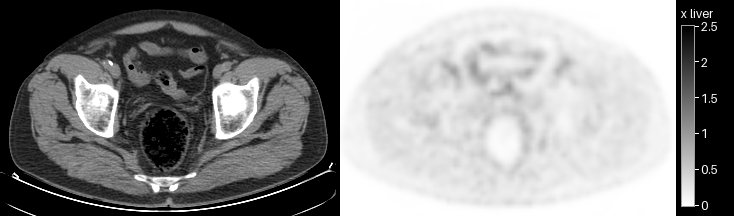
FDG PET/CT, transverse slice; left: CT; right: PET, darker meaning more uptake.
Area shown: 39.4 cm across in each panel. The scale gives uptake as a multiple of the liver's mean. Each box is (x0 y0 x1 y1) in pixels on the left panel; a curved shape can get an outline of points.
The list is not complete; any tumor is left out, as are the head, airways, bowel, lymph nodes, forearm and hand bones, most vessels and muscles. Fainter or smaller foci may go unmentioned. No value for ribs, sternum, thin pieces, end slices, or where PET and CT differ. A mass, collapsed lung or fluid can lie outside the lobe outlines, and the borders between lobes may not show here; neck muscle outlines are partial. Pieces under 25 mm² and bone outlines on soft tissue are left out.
The slice passes through the pelvis.
Outlined structures:
Left external iliac or femoral artery: (222 62 231 70)
Right external iliac or femoral artery: (103 61 111 68)
Left external iliac or femoral vein: (213 65 223 78)
Right external iliac or femoral vein: (109 64 120 77)
Left gluteus maximus: (189 137 299 189); about 0.2 x liver
Right gluteus maximus: (42 138 137 191); about 0.3 x liver
Left gluteus medius: (259 92 304 140); about 0.3 x liver
Right gluteus medius: (30 90 64 139); about 0.3 x liver
Left gluteus minimus: outline 276,86 284,90 277,107 255,132 243,136; about 0.3 x liver
Right gluteus minimus: outline 55,84 62,88 84,129 73,126 56,107 53,97; about 0.3 x liver
Left iliopsoas muscle: (224 59 279 82); about 0.3 x liver
Right iliopsoas muscle: (60 56 109 84); about 0.3 x liver
Left iliac bone and acetabulum: (213 78 258 138); about 0.2 x liver
Right iliac bone and acetabulum: (75 76 117 137); about 0.3 x liver
Sacrum: outline 191,173 194,173 194,176 181,179 173,190 168,185 160,185 155,191 148,182 135,177 136,175 155,178 184,177